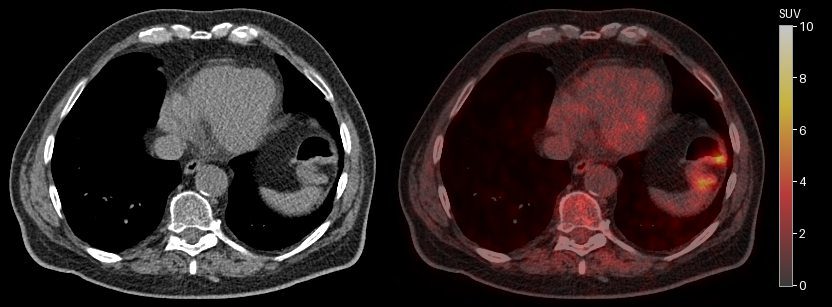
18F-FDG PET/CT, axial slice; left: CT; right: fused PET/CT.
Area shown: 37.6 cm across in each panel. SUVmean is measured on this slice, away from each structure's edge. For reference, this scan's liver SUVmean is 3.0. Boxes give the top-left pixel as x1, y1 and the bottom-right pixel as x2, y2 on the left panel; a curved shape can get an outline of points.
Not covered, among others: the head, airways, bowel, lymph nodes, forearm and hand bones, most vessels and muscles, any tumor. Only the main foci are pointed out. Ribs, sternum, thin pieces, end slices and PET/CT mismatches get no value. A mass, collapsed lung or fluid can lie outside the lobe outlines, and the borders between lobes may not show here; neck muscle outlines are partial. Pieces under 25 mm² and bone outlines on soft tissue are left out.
Lower chest and upper abdomen.
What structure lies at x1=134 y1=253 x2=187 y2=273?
Right paraspinal muscles, mean SUV 1.4.
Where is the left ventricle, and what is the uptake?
At x1=244 y1=77 x2=270 y2=116; mean SUV 1.8, below the liver.
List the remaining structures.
IVC: x1=154 y1=136 x2=185 y2=159; mean SUV 1.5, below the liver
Lower lobe of the right lung: x1=52 y1=111 x2=180 y2=252; mean SUV 0.6, well below the liver
Aorta: x1=195 y1=165 x2=228 y2=196; mean SUV 1.4, below the liver
Sternum: x1=189 y1=31 x2=211 y2=38
Heart muscle: x1=209 y1=71 x2=277 y2=152; mean SUV 1.7, below the liver
Left ribs: x1=306 y1=72 x2=333 y2=99 and x1=340 y1=125 x2=350 y2=153 and x1=337 y1=174 x2=345 y2=199 and x1=213 y1=222 x2=246 y2=253 and outline 325,223 328,224 324,232 313,242 306,245 304,249 298,250 293,255 279,261 275,259 275,257 284,256 296,250 301,243
Right atrium: x1=160 y1=101 x2=196 y2=141; mean SUV 1.5, below the liver
Right ventricle: x1=175 y1=60 x2=253 y2=121; mean SUV 1.4, below the liver
Spleen: x1=263 y1=186 x2=319 y2=212
Vertebrae (parts of three levels): x1=171 y1=191 x2=214 y2=233 and x1=203 y1=234 x2=213 y2=238 and x1=164 y1=237 x2=216 y2=255 and x1=191 y1=260 x2=194 y2=273; mean SUV 2.5
Right ribs: x1=61 y1=82 x2=83 y2=116 and x1=44 y1=136 x2=53 y2=162 and x1=51 y1=186 x2=62 y2=218 and x1=89 y1=250 x2=120 y2=261
Left paraspinal muscles: x1=200 y1=250 x2=253 y2=276; mean SUV 1.6
Lower lobe of the left lung: outline 321,99 330,106 342,146 342,168 330,210 299,241 282,249 257,249 238,238 226,221 229,188 235,176 231,162 244,154 257,154 253,168 257,193 274,213 288,217 313,213 325,201 337,179 340,151 331,131 307,110 289,112 286,109; mean SUV 0.8, well below the liver
Upper lobe of the left lung: x1=277 y1=57 x2=322 y2=108; mean SUV 0.4, well below the liver
Middle lobe of the right lung: x1=69 y1=54 x2=163 y2=125; mean SUV 0.4, well below the liver
There is a focus of increased uptake in the chest, left of the midline, next to the lower lobe of the left lung (SUV up to 6.3 here), at x1=322 y1=152 x2=335 y2=164. A focus of increased uptake lies in the chest, left of the midline, next to the spleen, at x1=308 y1=178 x2=323 y2=188; SUV up to 5.8 here.